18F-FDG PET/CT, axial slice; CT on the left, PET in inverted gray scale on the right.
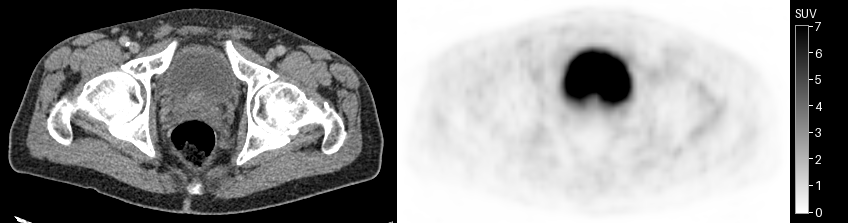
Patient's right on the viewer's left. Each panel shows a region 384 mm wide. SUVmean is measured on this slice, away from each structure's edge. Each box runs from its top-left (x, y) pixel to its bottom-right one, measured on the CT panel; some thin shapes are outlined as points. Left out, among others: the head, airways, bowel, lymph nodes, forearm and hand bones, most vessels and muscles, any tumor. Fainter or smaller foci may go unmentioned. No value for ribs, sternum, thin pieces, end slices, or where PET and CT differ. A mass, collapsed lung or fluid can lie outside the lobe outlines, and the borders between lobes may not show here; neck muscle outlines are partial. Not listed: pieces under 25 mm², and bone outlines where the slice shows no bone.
Pelvis.
Urinary bladder (162, 47) to (237, 104): peak above SUV 7, the top of the scale. Left femoral artery: (276, 45) to (286, 55). Right femoral artery: (119, 36) to (129, 46). The left femoral vein is at (265, 48) to (276, 61). Right femoral vein at (130, 42) to (139, 52). The left gluteus maximus is at outline (350, 147) (355, 147) (355, 155) (335, 169) (297, 176) (246, 195) (224, 196) (219, 193) (225, 180) (251, 168) (305, 154) (340, 154), SUVmean 0.6. Right gluteus maximus outline (37, 134) (57, 145) (69, 145) (77, 140) (106, 145) (134, 164) (163, 174) (169, 179) (170, 189) (154, 192) (93, 167) (63, 163) (39, 155) (33, 147): SUVmean 0.6. Right gluteus medius: (43, 102) to (47, 113). The left iliopsoas is at (280, 53) to (315, 90), SUVmean 0.7. Right iliopsoas (85, 40) to (121, 61): SUVmean 0.8. Left hip bone around the acetabulum, outline (227, 40) (244, 59) (276, 74) (275, 79) (258, 94) (256, 116) (268, 130) (286, 133) (289, 139) (283, 146) (264, 150) (241, 164) (236, 160) (247, 139) (248, 87) (231, 67) (225, 52), SUVmean 1.3. The right hip bone around the acetabulum is at outline (174, 40) (176, 47) (169, 66) (150, 80) (147, 113) (147, 130) (153, 148) (150, 156) (129, 141) (114, 136) (110, 132) (110, 123) (124, 122) (132, 117) (139, 101) (139, 88) (123, 73) (123, 65) (130, 60) (161, 53), SUVmean 1.2. Coccyx or lowest sacrum at (190, 184) to (199, 193). The left femur is at (253, 80) to (345, 153), SUVmean 0.7. Right femur, (48, 71) to (142, 144), SUVmean 0.6.